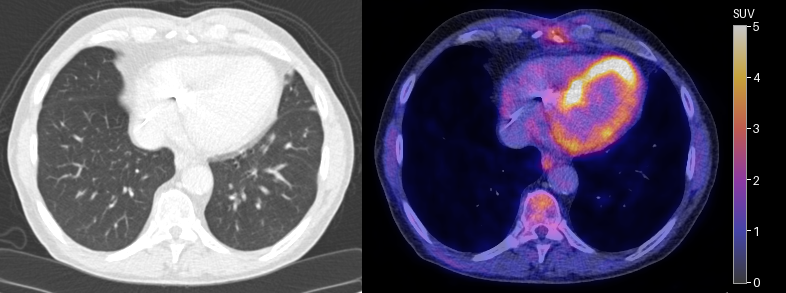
PET/CT with FDG, transverse slice (lung window); left: CT; right: fused PET/CT.
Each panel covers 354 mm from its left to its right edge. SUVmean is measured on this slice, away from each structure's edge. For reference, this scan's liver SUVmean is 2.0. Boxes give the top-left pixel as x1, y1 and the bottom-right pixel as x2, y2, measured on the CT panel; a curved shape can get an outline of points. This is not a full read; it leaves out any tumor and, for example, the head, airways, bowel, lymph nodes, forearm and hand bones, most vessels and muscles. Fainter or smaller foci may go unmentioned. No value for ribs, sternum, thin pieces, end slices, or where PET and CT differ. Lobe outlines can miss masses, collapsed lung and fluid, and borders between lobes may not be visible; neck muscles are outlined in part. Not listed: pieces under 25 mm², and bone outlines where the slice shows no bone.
The slice passes through the chest.
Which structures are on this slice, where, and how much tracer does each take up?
[{"structure": "left lower lobe", "location": "x1=204 y1=110 x2=323 y2=251", "uptake": "SUVmean 0.4, well below the liver"}, {"structure": "right lower lobe", "location": "x1=36 y1=98 x2=174 y2=251", "uptake": "SUVmean 0.3, well below the liver"}, {"structure": "right middle lobe", "location": "x1=42 y1=46 x2=124 y2=106", "uptake": "SUVmean 0.2, well below the liver"}, {"structure": "left upper lobe", "location": "x1=276 y1=70 x2=315 y2=116", "uptake": "SUVmean 0.3, well below the liver"}, {"structure": "myocardium", "location": "outline 245,57 263,58 274,67 280,80 277,103 266,122 249,139 231,148 208,148 188,131 185,110 218,75", "uptake": "SUVmean 3.7, above the liver"}, {"structure": "right atrium", "location": "x1=135 y1=81 x2=177 y2=136", "uptake": "SUVmean 1.4, below the liver"}, {"structure": "left ventricle", "location": "x1=196 y1=64 x2=272 y2=137", "uptake": "SUVmean 2.3, above the liver"}, {"structure": "right ventricle", "location": "x1=153 y1=54 x2=244 y2=113", "uptake": "SUVmean 1.7, similar to the liver"}, {"structure": "aorta", "location": "x1=182 y1=166 x2=212 y2=194", "uptake": "SUVmean 1.3, below the liver"}, {"structure": "inferior vena cava", "location": "x1=133 y1=124 x2=163 y2=148"}, {"structure": "left deep back muscles", "location": "x1=181 y1=246 x2=235 y2=271", "uptake": "SUVmean 1.0"}, {"structure": "right deep back muscles", "location": "x1=127 y1=246 x2=171 y2=270", "uptake": "SUVmean 0.9"}, {"structure": "vertebrae (parts of two levels)", "location": "x1=148 y1=190 x2=195 y2=246 and x1=170 y1=243 x2=184 y2=260", "uptake": "SUVmean 2.3"}, {"structure": "right ribs", "location": "x1=35 y1=77 x2=47 y2=103 and x1=31 y1=135 x2=37 y2=163 and x1=38 y1=203 x2=66 y2=243 and outline 153,222 156,226 155,230 144,247 120,259 108,259 110,255 117,254 138,241 147,233"}, {"structure": "left ribs", "location": "x1=275 y1=43 x2=289 y2=60 and x1=315 y1=87 x2=326 y2=117 and x1=321 y1=147 x2=328 y2=179 and outline 307,220 308,223 301,233 284,250 269,259 259,259 269,254 276,244 289,237 and outline 196,220 214,241 226,249 225,252 215,250 204,243 193,227"}]
Focal uptake in the chest, near the midline, at x1=185 y1=29 x2=193 y2=37: peak SUV 3.0 in this picture.